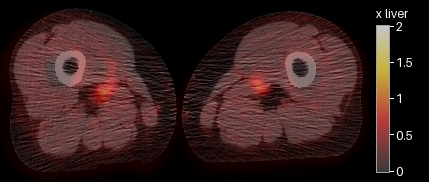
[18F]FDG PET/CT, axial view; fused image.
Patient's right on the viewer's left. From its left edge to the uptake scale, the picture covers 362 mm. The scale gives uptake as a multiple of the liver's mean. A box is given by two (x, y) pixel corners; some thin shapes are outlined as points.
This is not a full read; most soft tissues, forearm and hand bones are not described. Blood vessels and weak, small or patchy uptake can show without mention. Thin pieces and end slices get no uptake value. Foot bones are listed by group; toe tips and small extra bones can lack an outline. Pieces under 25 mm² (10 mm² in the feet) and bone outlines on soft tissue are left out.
Thigh level.
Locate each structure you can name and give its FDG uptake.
On this slice:
- Left femur: (285, 51)-(316, 87); about 0.1 x liver
- Right femur: (55, 50)-(85, 86); about 0.2 x liver